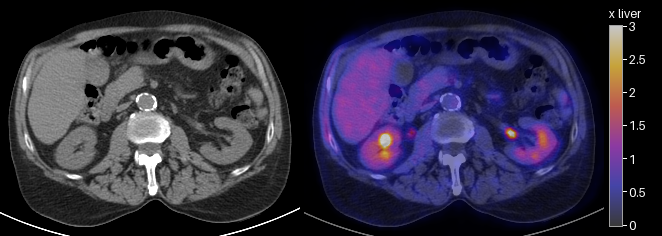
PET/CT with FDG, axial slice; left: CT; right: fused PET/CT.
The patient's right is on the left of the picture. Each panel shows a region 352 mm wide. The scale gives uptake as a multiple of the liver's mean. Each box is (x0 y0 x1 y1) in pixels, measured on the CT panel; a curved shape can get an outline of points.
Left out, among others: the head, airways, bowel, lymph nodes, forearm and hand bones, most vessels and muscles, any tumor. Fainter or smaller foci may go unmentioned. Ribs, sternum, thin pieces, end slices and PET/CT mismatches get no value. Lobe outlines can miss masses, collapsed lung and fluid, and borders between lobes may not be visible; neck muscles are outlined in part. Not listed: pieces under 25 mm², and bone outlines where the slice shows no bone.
Abdomen.
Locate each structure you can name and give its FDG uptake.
| Structure | Location | Uptake |
|---|---|---|
| gallbladder | (85 55 108 83) | mean uptake 0.3 times the liver's |
| left kidney | (200 117 251 163) | - |
| right kidney | (55 126 96 168) | mean uptake 1.6 times the liver's |
| liver | (27 49 98 144) | mean uptake on this slice 1.0 times the whole liver's mean |
| pancreas | (106 66 143 98) and (187 95 194 97) | mean uptake 0.8 times the liver's |
| stomach | (135 35 214 69) | mean uptake 0.4 times the liver's |
| aorta | (136 93 155 109) | mean uptake 0.6 times the liver's |
| inferior vena cava | (117 103 127 109) | - |
| left deep back muscles | (158 161 215 201) | mean uptake 0.3 times the liver's |
| right deep back muscles | (91 166 145 202) | mean uptake 0.4 times the liver's |
| left psoas | (171 127 188 151) | mean uptake 0.4 times the liver's |
| right psoas | (110 126 126 156) | mean uptake 0.7 times the liver's |
| vertebrae (parts of two levels) | outline 160,119 167,122 168,135 160,142 150,140 138,142 147,138 154,138 158,134 and (135 152 137 160) and (138 154 160 194) | - |
| right ribs | (25 134 31 149) and (66 174 80 178) | - |
| left ribs | (268 123 273 140) and (233 166 248 174) | - |
On PET there is increased uptake at (203 129 211 137), in or next to the left kidney (peak above 3 times the liver's mean, the top of the scale). On PET there is increased uptake at (74 133 87 157), in or next to the right kidney (peak above 3 times the liver's mean, the top of the scale).